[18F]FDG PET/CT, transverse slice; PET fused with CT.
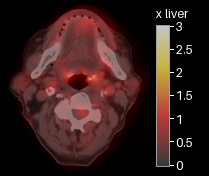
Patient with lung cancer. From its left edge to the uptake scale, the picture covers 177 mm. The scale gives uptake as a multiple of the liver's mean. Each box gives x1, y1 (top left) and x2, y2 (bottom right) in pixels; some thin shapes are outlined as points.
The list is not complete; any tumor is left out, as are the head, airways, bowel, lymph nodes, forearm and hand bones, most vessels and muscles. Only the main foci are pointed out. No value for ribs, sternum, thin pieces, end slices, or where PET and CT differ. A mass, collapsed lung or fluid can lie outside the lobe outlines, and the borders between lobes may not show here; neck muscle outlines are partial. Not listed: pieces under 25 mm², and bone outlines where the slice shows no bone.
Level of the middle cervical spine.
The cervical vertebrae (parts of two levels) are at x1=72 y1=93 x2=88 y2=102 and x1=55 y1=99 x2=100 y2=131.